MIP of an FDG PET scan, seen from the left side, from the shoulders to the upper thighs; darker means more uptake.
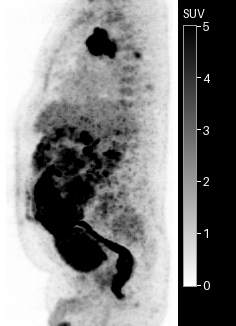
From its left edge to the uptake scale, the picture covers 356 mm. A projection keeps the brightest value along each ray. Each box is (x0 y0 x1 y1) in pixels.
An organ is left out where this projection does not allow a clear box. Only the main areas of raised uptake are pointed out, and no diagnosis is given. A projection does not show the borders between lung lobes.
| Structure | Location | Uptake |
|---|---|---|
| urinary bladder | (50 206 124 284) | peak over SUV 5, where the scale ends |
| kidney region | (78 143 125 194) | peak over SUV 5, where the scale ends |
An area of increased uptake lies at the level of the chest, covering (83 26 120 59); peak over SUV 5, where the scale ends. There is a focus of increased uptake at the level of the chest (peak over SUV 5, where the scale ends), at (132 50 142 59). Focal uptake at the level of the chest, at (105 14 121 23): peak SUV 3.5 in this picture.
Further increased uptake at (44 124 77 143) and (74 130 94 145) (brightest of these: peak over SUV 5, where the scale ends) lies outside the named organs, though on this projection it may overlap them. There is also increased uptake at (32 144 95 234), (110 245 134 299) and (52 234 58 238) on this projection (brightest of these: peak over SUV 5, where the scale ends).